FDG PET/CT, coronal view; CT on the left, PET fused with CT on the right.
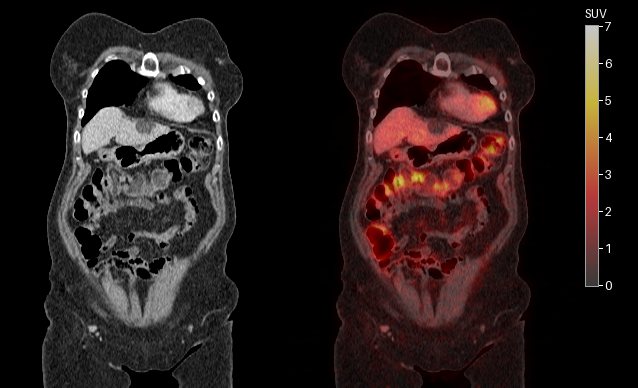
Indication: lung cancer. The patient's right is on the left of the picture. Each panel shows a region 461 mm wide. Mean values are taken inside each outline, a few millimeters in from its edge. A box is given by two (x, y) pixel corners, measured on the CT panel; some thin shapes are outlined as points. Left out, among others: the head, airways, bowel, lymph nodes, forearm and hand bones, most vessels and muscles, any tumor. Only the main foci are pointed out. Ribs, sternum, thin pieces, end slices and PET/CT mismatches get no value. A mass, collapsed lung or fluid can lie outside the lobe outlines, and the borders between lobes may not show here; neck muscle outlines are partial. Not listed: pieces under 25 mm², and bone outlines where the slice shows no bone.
The plane lies in the front part of the trunk.
Liver (81, 107)-(169, 155): mean SUV 2.4. The middle lobe of the right lung is at (82, 82)-(140, 125), mean SUV 0.3, well below the liver. The upper lobe of the left lung is at (170, 75)-(199, 89). The upper lobe of the right lung is at (94, 60)-(145, 85), mean SUV 0.4, well below the liver. Stomach with its contents, (98, 129)-(183, 168), mean SUV 0.8; within 1 cm of its outline or inside it: SUV up to 4.6 here. Heart muscle (185, 96)-(203, 117): SUV up to 4.1 here. Right ventricle, (148, 84)-(192, 123), mean SUV 1.7, below the liver. Sternum: (140, 52)-(157, 76). Right ribs at (106, 56)-(115, 61) and (92, 69)-(97, 78) and (83, 90)-(86, 96) and (79, 109)-(83, 117) and (74, 131)-(79, 141). Left ribs: (181, 67)-(188, 74) and (198, 79)-(203, 85) and (207, 92)-(213, 100) and (212, 111)-(218, 121) and (217, 137)-(221, 149).
There is also increased uptake at (120, 174)-(130, 181) and (102, 176)-(111, 185) (brightest of these: SUV up to 5.6 here), outside the named organs.